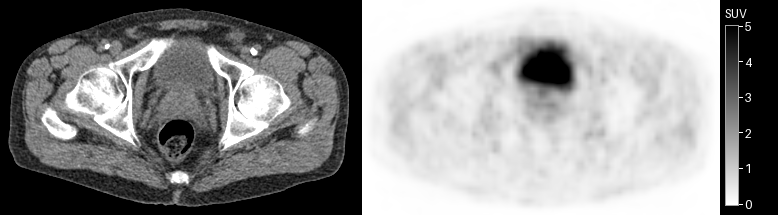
18F-FDG PET/CT, axial slice; CT on the left, PET in inverted gray scale on the right.
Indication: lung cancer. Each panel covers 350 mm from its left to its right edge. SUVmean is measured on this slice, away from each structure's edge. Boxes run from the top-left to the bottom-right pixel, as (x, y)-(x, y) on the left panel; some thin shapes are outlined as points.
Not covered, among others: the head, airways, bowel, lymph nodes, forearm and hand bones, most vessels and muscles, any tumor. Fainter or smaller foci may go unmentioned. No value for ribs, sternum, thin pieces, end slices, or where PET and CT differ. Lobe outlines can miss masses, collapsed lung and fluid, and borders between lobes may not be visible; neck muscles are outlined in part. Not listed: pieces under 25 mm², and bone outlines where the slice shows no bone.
Pelvic level.
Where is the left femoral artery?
At (251, 44)-(259, 54).
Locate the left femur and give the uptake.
At (238, 74)-(291, 122) and (299, 122)-(313, 135); SUVmean 0.4.
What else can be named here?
Right femoral artery: (100, 39)-(109, 48)
Right hip bone: outline (152, 38) (167, 38) (173, 42) (154, 64) (131, 80) (131, 127) (136, 137) (131, 143) (98, 125) (94, 117) (113, 108) (126, 91) (122, 78) (111, 71) (109, 65) (145, 48); SUVmean 1.1
Left hip bone around the acetabulum: outline (206, 46) (213, 46) (229, 60) (253, 69) (250, 79) (239, 86) (234, 97) (247, 114) (266, 123) (259, 133) (227, 146) (225, 150) (221, 138) (229, 116) (229, 83) (212, 67) (204, 50); SUVmean 0.9
Right femoral vein: (110, 41)-(121, 52)
Left gluteus minimus: (305, 84)-(310, 94)
Left gluteus maximus: (202, 136)-(329, 186); SUVmean 0.6
Right gluteus medius: (26, 95)-(42, 122)
Left femoral vein: (240, 46)-(250, 58)
Urinary bladder: (153, 40)-(212, 92); peak above SUV 5, the top of the scale
Coccyx or lowest sacrum: (171, 172)-(187, 182)
Left iliopsoas: (260, 47)-(296, 71); SUVmean 0.8
Right femur: (62, 67)-(123, 116) and (41, 107)-(75, 138); SUVmean 0.5
Right iliopsoas: (66, 47)-(98, 65); SUVmean 1.0
Right gluteus maximus: (31, 135)-(158, 185); SUVmean 0.5